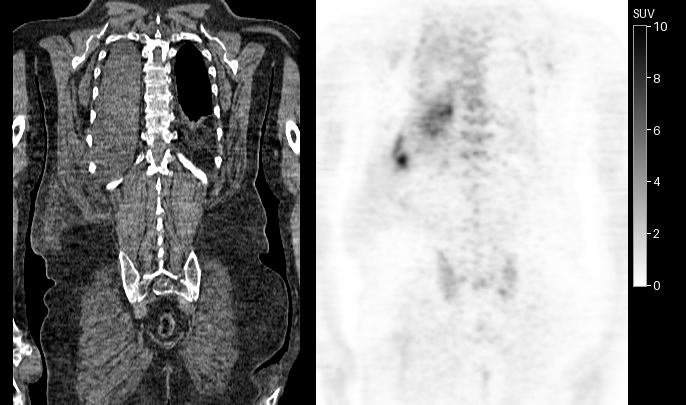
[18F]FDG PET/CT, coronal view; left: CT; right: PET, darker meaning more uptake.
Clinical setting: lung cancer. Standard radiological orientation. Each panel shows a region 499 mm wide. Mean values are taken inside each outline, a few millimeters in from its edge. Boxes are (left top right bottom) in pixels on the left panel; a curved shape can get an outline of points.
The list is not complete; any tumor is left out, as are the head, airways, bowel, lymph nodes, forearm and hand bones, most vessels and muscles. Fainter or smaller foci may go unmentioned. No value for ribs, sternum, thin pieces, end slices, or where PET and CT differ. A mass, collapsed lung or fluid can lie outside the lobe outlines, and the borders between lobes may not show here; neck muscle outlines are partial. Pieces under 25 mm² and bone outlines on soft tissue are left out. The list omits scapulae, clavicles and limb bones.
The plane lies in the back part of the trunk.
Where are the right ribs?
At (129 32 138 38) and (106 36 118 44) and (142 49 146 57) and (98 51 104 61) and (94 67 98 78) and (93 88 96 98) and (90 111 95 123) and (141 133 144 140) and (86 135 90 147) and (136 154 143 162) and (89 163 93 173) and (106 182 117 188).
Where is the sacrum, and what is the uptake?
At (152 279 191 301) and outline 160,261 162,261 161,268 167,270 173,276 178,276 179,274 179,276 174,278 166,275 163,271 152,276 146,283 143,297 138,299 136,285 142,280 144,274 156,272 159,269; SUVmean about 2.1.
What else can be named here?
Right hip bone: (119 251 137 301); SUVmean about 2.4
Right gluteus maximus: (77 268 148 404); SUVmean about 0.8
Left lower lobe: (174 43 210 121); SUVmean about 0.6
Left hip bone: (184 251 199 299); SUVmean about 2.2
Left ribs: (179 34 201 42) and (168 49 174 57) and (202 51 210 61) and (166 64 169 74) and (209 67 215 76) and (212 84 217 95) and (214 107 218 117) and (171 112 173 119) and (218 127 221 140) and (172 133 176 138) and outline 179,154 184,157 195,171 203,172 206,178 205,183 189,168 183,166 183,163 179,160 and (216 157 220 168)
Vertebrae (parts of 15 levels): (156 17 158 23) and (154 30 160 36) and (140 34 177 50) and (147 49 154 66) and (161 49 165 63) and (145 67 167 81) and (144 82 169 96) and (145 97 170 111) and (145 114 169 128) and (145 131 170 145) and (146 150 173 173) and (146 167 150 175) and (168 171 172 175) and (156 178 160 192) and (155 197 162 213) and (156 217 162 230) and (158 236 160 245) and (158 247 163 256); SUVmean about 2.8
Right deep back muscles: (113 178 156 273) and (135 13 154 36); SUVmean about 0.8
Left gluteus maximus: (183 259 237 393); SUVmean about 0.6
Left deep back muscles: (162 165 201 273) and (160 17 179 38); SUVmean about 0.8
An area of increased uptake lies in the chest, right of the midline, covering (102 99 137 138); peak SUV 7.6 in this picture.
Further areas of uptake in the abdomen or pelvis: (77 137 92 168); peak SUV 9.3 in this picture.